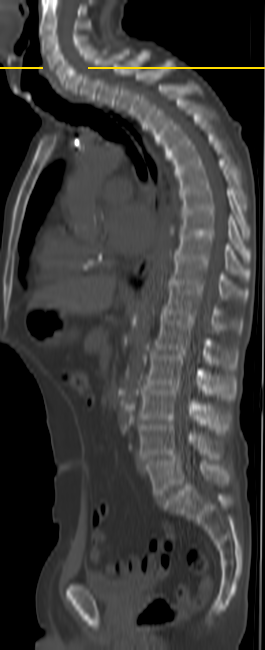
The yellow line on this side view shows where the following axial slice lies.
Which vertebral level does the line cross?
The line runs through the body of C5.
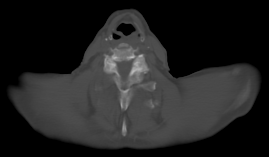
Transverse CT slice, bone window.
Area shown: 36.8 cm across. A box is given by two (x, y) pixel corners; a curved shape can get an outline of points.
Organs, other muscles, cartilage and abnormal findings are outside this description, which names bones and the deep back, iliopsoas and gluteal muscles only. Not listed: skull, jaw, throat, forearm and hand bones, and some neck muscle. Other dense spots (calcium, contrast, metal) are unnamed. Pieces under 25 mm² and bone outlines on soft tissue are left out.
Part of C4: (119, 43)-(127, 46). C5: (104, 45)-(143, 60). Part of C6 at (103, 58)-(117, 73) and (132, 59)-(147, 70). Part of C7 at (113, 69)-(148, 89). The part of T1 is at (120, 88)-(133, 110) and (138, 82)-(155, 90). Part of T2: (122, 120)-(125, 135) and (146, 100)-(153, 107). The left rib 2 is at (153, 100)-(158, 106). Left paraspinal muscles (part): (128, 94)-(148, 127). Right paraspinal muscles (part): (97, 83)-(118, 125).